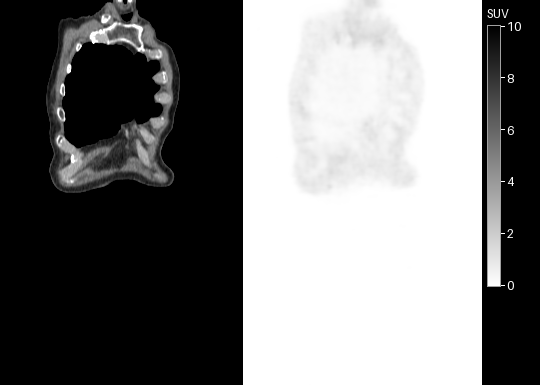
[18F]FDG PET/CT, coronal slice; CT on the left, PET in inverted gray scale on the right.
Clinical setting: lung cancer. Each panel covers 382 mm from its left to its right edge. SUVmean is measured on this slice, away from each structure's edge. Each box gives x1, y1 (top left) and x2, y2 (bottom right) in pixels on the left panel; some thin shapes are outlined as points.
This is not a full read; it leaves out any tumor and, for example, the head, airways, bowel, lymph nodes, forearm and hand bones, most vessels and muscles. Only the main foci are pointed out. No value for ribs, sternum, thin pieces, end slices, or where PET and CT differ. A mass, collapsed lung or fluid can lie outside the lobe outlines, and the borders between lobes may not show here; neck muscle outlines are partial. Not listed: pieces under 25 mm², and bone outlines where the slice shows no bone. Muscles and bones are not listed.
The plane lies in the front part of the trunk.
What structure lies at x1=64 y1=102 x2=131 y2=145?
Right middle lobe, SUVmean about 0.3.
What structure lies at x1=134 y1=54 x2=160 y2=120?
Left upper lobe, SUVmean about 0.3.
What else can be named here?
Right upper lobe: x1=64 y1=44 x2=135 y2=115; SUVmean about 0.3